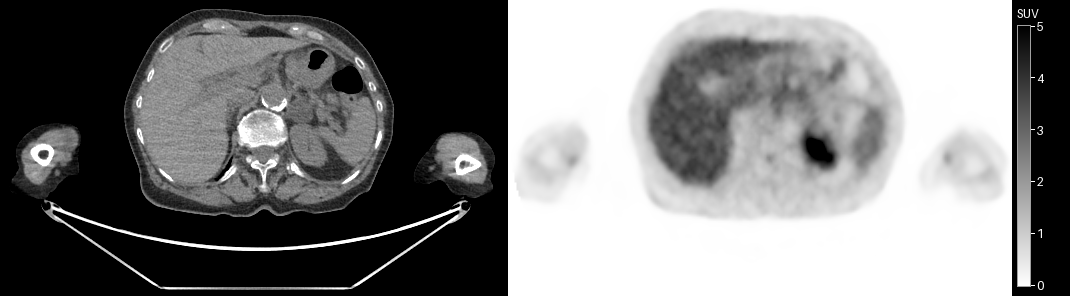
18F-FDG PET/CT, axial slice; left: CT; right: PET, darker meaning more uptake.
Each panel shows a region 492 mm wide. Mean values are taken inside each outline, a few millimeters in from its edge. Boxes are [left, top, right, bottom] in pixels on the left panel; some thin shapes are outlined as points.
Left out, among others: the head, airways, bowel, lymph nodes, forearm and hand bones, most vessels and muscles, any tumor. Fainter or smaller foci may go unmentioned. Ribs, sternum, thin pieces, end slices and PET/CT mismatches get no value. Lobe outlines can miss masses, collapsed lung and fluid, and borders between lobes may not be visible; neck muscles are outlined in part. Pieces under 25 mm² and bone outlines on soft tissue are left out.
The slice passes through the abdomen.
Anatomy and uptake:
- Left adrenal gland: [295, 95, 303, 103]
- Right adrenal gland: [226, 106, 236, 125]
- Left kidney: [291, 124, 325, 165]; above SUV 5, the top of the scale
- Liver: [140, 35, 303, 180]; SUVmean 3.3
- Pancreas: [318, 104, 323, 113]
- Spleen: [317, 97, 374, 165]; SUVmean 2.4, below the liver
- Stomach: [298, 47, 334, 88]; SUVmean 2.0, below the liver
- Aorta: [261, 84, 285, 108]; SUVmean 3.0, similar to the liver
- Inferior vena cava: [226, 87, 253, 105]; SUVmean 3.0, similar to the liver
- Portal and splenic vein: [209, 83, 225, 89]
- Left deep back muscles: [269, 170, 329, 201]; SUVmean 1.1
- Right deep back muscles: [197, 172, 257, 202]; SUVmean 1.1
- Left humerus: [455, 154, 480, 174]; SUVmean 0.5
- Right humerus: [31, 144, 53, 165]; SUVmean 0.5
- Vertebrae (parts of two levels): [238, 110, 282, 141] and [252, 142, 279, 146] and [251, 160, 276, 187]; SUVmean 1.8
- Right ribs: [160, 39, 171, 51] and [147, 70, 152, 81] and [137, 97, 140, 107] and [137, 129, 142, 143] and [220, 166, 236, 180] and [160, 170, 171, 180]
- Left ribs: [355, 58, 363, 68] and [369, 83, 375, 90] and [377, 101, 381, 111] and [375, 132, 381, 147] and [289, 163, 301, 174] and [342, 172, 357, 183]
On PET there is increased uptake at [298, 138, 323, 161], in or next to the left kidney (peak above SUV 5, the top of the scale).